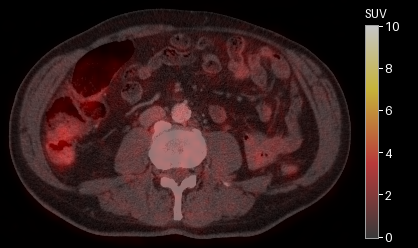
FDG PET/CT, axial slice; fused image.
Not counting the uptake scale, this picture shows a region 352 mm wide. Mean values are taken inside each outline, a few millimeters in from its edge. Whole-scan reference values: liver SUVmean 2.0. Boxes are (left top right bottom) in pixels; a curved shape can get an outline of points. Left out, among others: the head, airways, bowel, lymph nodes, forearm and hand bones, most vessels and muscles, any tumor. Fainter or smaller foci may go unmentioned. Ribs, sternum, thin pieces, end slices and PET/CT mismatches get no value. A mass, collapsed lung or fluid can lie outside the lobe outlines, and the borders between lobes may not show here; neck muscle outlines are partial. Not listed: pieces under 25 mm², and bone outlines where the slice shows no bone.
The slice passes through the abdomen.
Aorta, (171 103 190 121), SUVmean about 2.0, similar to the liver. Inferior vena cava, (139 107 164 126), SUVmean about 1.6, below the liver. Left deep back muscles, (185 183 247 224), SUVmean about 0.9. The right deep back muscles are at (104 183 172 223), SUVmean about 0.8. The left psoas is at (207 131 240 173), SUVmean about 1.0. Right psoas (114 128 147 172): SUVmean about 1.1. Vertebra, (154 122 169 130) and (150 130 206 169) and outline 162,177 173,180 178,187 181,186 182,180 195,177 195,184 181,191 180,219 174,219 174,194 170,187 162,186, SUVmean about 1.4.